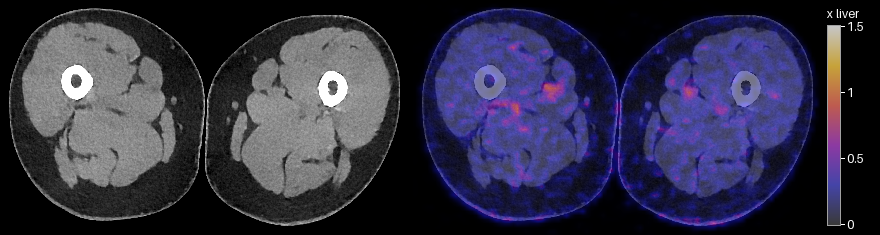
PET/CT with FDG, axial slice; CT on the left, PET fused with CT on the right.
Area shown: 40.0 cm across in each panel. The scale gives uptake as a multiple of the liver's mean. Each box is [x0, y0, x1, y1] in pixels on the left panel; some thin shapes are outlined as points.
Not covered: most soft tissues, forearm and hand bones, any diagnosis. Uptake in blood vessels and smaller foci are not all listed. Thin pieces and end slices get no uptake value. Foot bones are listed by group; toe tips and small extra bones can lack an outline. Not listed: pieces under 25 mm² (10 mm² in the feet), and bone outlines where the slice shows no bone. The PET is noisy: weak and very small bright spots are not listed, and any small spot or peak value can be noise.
Thigh level.
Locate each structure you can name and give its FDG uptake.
Left femur, [318, 69, 347, 105], mean uptake 0.1 times the liver's. Right femur [61, 63, 92, 99]: mean uptake 0.2 times the liver's.